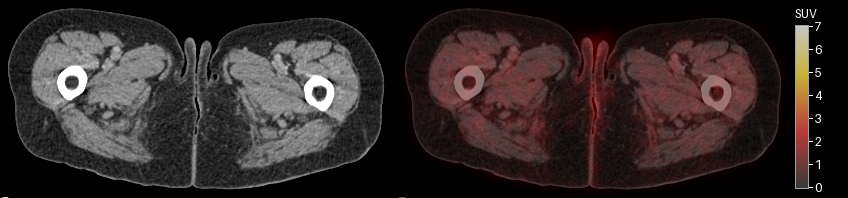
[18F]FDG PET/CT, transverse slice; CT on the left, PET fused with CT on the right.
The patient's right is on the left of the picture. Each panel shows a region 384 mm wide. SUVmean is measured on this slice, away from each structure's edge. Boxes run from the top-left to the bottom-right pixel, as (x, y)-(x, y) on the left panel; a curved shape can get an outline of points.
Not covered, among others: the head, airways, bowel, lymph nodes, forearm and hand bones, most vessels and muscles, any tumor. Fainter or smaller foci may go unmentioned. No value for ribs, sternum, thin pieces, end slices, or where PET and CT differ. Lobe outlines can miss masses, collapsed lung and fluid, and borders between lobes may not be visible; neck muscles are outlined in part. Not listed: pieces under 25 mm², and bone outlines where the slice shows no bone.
Level of the upper thighs, below the pelvic bones.
Left gluteus maximus (247, 120)-(331, 165): SUVmean 0.6. Right gluteus maximus (62, 112)-(146, 160): SUVmean 0.6. Left femur (304, 75)-(333, 110): SUVmean 0.9. Right femur, (57, 65)-(86, 99), SUVmean 0.9.